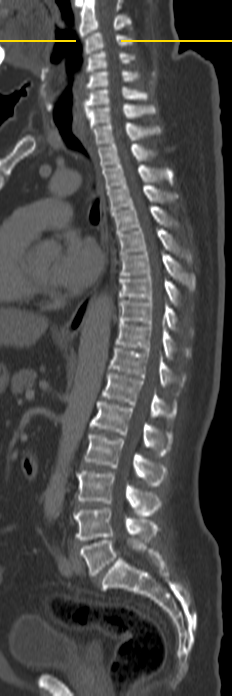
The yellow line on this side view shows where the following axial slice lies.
The slice is at C3.
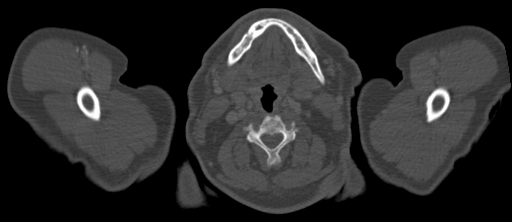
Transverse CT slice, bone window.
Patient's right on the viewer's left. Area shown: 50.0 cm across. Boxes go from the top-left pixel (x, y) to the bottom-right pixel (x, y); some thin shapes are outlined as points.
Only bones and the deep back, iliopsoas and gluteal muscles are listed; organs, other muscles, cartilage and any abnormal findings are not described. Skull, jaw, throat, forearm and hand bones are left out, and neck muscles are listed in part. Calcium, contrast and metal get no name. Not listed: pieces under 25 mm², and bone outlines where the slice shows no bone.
Anatomy:
- C3 vertebra: outline (266, 115) (279, 116) (286, 130) (291, 129) (289, 122) (293, 121) (297, 129) (294, 139) (283, 144) (277, 152) (279, 162) (269, 167) (266, 164) (268, 153) (248, 140) (249, 132) (244, 129) (254, 123) (253, 129) (257, 133)
- Left humerus: (426, 85) to (449, 122)
- Right humerus: (76, 84) to (100, 121)